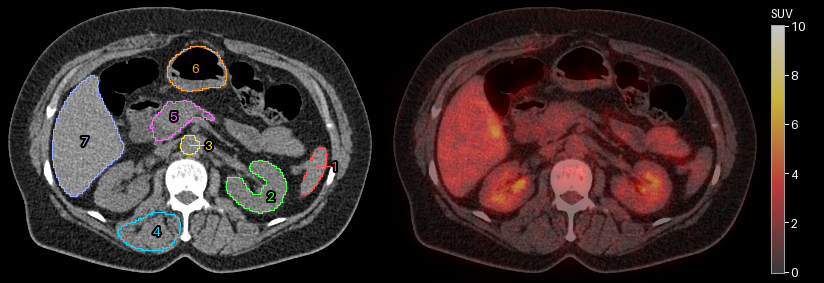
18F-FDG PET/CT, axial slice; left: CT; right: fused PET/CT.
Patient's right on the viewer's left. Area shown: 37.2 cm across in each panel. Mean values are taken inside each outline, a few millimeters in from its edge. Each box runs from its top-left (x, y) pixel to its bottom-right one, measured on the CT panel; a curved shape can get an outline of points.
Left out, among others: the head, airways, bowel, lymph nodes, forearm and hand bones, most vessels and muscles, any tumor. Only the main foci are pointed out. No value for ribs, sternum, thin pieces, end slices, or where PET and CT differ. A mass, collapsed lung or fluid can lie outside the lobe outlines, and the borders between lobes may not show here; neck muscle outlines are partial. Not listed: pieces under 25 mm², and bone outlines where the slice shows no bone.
Abdomen.
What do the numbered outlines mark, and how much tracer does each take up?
1: spleen
2: left kidney, mean SUV 2.9, similar to the liver
3: aorta, mean SUV 2.2, below the liver
4: right paraspinal muscles, mean SUV 0.8
5: pancreas, mean SUV 2.0, below the liver
6: stomach with its contents, mean SUV 0.8, well below the liver
7: liver, mean SUV 3.1
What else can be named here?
Right kidney: (93, 161) to (148, 211); mean SUV 3.3, similar to the liver
IVC: (155, 145) to (169, 154)
Portal or splenic vein: (192, 118) to (208, 128)
Left paraspinal muscles: (192, 212) to (254, 251); mean SUV 0.9
Left psoas muscle: (209, 169) to (217, 194)
Right psoas muscle: (153, 172) to (162, 196)
Vertebra: (166, 158) to (206, 194) and outline (172, 198) (186, 206) (202, 198) (208, 205) (206, 207) (201, 205) (189, 212) (186, 220) (186, 233) (189, 237) (186, 241) (181, 239) (184, 228) (183, 212) (172, 207) (170, 202); mean SUV 2.7
Right ribs: (47, 108) to (54, 116) and (44, 160) to (51, 182) and (87, 211) to (103, 221)
Left ribs: (327, 165) to (334, 182) and (269, 218) to (285, 224)
Increased uptake in or close to the left kidney lies at (261, 174) to (273, 185); SUV up to 5.5 here. On PET there is increased uptake at (108, 196) to (117, 200) and (128, 179) to (139, 190), in or next to the right kidney (brightest of these: SUV up to 6.2 here).